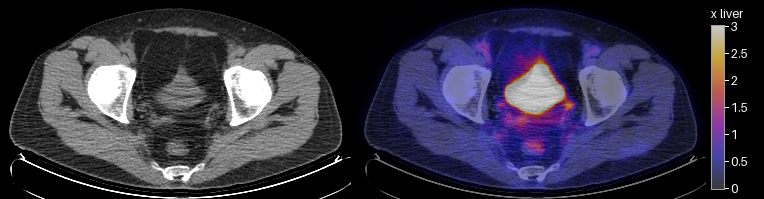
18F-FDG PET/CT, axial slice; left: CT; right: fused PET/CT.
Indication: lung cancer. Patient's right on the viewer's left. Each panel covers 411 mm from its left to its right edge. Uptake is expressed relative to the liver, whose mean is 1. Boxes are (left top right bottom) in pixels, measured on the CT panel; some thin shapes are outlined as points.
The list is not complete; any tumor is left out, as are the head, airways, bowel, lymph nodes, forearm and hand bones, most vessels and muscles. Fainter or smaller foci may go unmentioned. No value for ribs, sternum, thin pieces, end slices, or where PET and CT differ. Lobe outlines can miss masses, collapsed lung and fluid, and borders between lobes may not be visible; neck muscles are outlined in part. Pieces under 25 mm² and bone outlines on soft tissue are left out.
Pelvic level.
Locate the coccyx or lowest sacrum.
At (152 163 191 180) and (196 164 203 170).
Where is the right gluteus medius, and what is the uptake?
At (39 64 72 117); mean uptake 0.4 times the liver's.
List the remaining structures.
Right femur: (95 79 107 92)
Right gluteus maximus: outline 49,116 76,120 112,133 132,147 149,166 152,176 137,176 102,158 71,147 58,135; mean uptake 0.4 times the liver's
Right iliopsoas: (87 39 125 63); mean uptake 0.5 times the liver's
Left ilium and acetabulum: (224 66 270 125); mean uptake 0.2 times the liver's
Right external iliac or femoral vein: (127 50 135 62)
Left external iliac or femoral vein: (227 53 235 64)
Right gluteus minimus: (67 73 95 110); mean uptake 0.5 times the liver's
Left iliopsoas: (237 46 281 68); mean uptake 0.4 times the liver's
Left external iliac or femoral artery: (236 47 244 55)
Right ilium and acetabulum: (88 65 134 122); mean uptake 0.4 times the liver's
Left gluteus maximus: (205 124 311 177); mean uptake 0.4 times the liver's
Urinary bladder: (158 73 200 107); peak above 3 times the liver's mean, the top of the scale
Right external iliac or femoral artery: (120 45 127 51)
Left gluteus medius: (273 78 315 126); mean uptake 0.3 times the liver's
Left gluteus minimus: outline 284,72 289,72 293,77 289,98 271,115 257,120 274,96; mean uptake 0.3 times the liver's
On PET there is increased uptake at (150 60 210 114), in or next to the urinary bladder (peak above 3 times the liver's mean, the top of the scale).
There is also increased uptake at (210 103 215 106) (peak uptake 2.3 times the liver's mean).